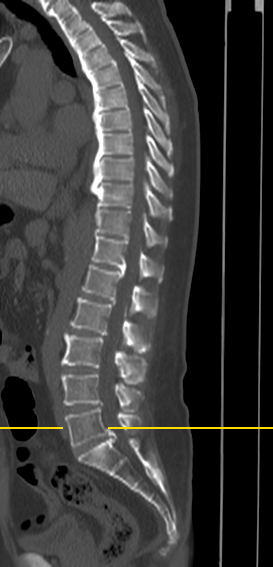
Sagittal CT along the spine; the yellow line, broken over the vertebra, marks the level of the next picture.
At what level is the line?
The slice is at L5.
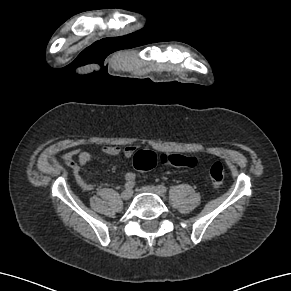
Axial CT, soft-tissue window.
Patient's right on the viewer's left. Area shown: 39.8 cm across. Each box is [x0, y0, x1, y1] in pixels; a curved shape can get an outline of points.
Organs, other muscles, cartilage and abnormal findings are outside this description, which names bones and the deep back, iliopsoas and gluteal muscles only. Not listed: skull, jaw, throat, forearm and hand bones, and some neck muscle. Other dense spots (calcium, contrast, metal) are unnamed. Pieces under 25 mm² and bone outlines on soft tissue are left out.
On this slice:
L5 vertebra: [120, 193, 168, 221] and outline 137,225 144,233 156,234 162,225 169,226 171,230 155,235 150,245 146,236 135,233 128,234 129,229
Left ilium: outline 241,174 249,178 250,193 244,194 216,215 205,228 199,241 194,243 193,225 199,218 214,211 230,196
Right ilium: outline 59,177 63,178 75,203 84,212 105,225 109,239 106,245 99,241 92,226 81,215 60,198 53,196 53,183
Left deep back muscles: [157, 233, 188, 255]
Right deep back muscles: [112, 233, 147, 257]
Left gluteus medius: [204, 197, 248, 238]
Right gluteus medius: outline 55,200 61,201 91,227 95,235 94,241 62,220 53,204
Left psoas: [169, 184, 198, 211]
Left iliacus: outline 232,182 234,182 234,185 228,196 213,209 199,215 199,212 211,200 226,191
Right iliopsoas: [71, 189, 122, 217]